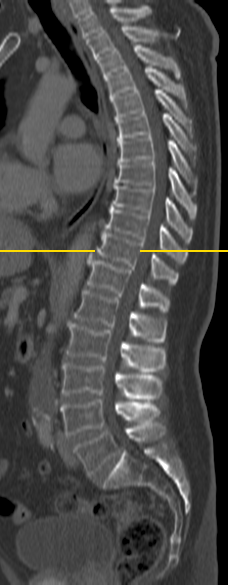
Sagittal CT along the spine; the yellow line, broken over the vertebra, marks the level of the next picture.
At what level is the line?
Level: T11.
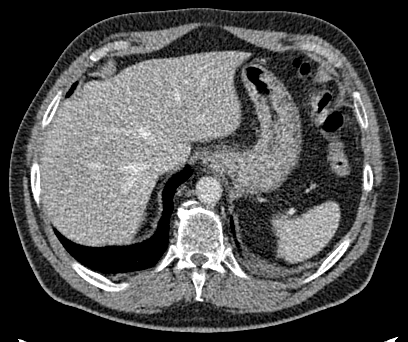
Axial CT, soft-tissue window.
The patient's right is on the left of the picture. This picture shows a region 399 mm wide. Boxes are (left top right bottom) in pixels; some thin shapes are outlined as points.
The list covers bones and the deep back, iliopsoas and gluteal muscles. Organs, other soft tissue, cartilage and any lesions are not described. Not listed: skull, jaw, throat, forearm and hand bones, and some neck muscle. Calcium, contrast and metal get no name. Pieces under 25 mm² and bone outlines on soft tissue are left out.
Structures:
- Part of T10: (191 272 205 300)
- T11 vertebra: (177 208 224 271)
- Left 8th rib: (356 93 367 128)
- Left 9th rib: (365 166 371 191)
- Left 10th rib: outline 343,243 347,243 347,246 335,262 318,276 303,282 306,278 311,277
- Left 11th rib: (223 249 244 276)
- Right 8th rib: (43 96 59 125)
- Right 9th rib: (31 164 39 203)
- Right 10th rib: outline 75,264 101,275 111,283 127,284 127,286 111,291 100,288 85,279 75,269
- Right 11th rib: (159 246 177 269)
- Left deep back muscles: (205 277 270 308)
- Right deep back muscles: (122 272 191 308)